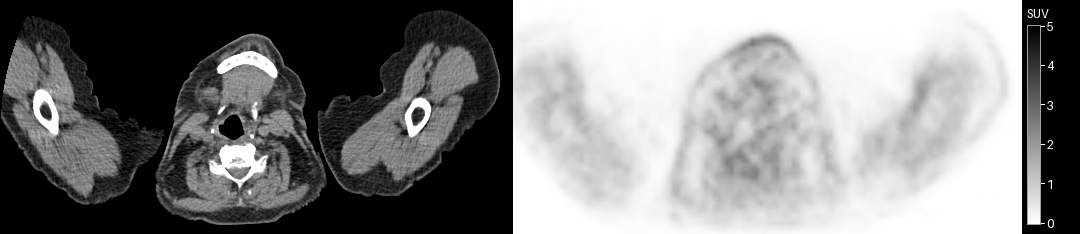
FDG PET/CT, axial view; left: CT; right: PET, darker meaning more uptake.
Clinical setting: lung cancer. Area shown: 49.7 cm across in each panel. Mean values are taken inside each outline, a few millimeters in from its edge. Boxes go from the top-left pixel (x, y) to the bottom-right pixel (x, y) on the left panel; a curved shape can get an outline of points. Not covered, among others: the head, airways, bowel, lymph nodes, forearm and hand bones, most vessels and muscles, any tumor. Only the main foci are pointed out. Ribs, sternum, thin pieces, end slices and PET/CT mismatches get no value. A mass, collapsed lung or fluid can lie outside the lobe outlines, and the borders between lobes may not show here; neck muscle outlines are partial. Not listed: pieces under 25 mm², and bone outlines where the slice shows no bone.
Level of the middle cervical spine.
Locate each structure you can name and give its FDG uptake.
The left deep back muscles (part) are at (251, 177) to (271, 198), SUVmean about 1.4. Right deep back muscles (part) (203, 179) to (227, 198): SUVmean about 1.3. Left humerus (405, 97) to (430, 136): SUVmean about 0.8. Right humerus, (33, 89) to (58, 135), SUVmean about 1.0. Cervical vertebrae (parts of two levels): (223, 145) to (248, 158) and outline (249, 145) (254, 147) (254, 162) (267, 156) (263, 170) (252, 173) (240, 186) (225, 173) (212, 172) (209, 161) (223, 164) (221, 148) (231, 157) (232, 164) (240, 164) (248, 155).